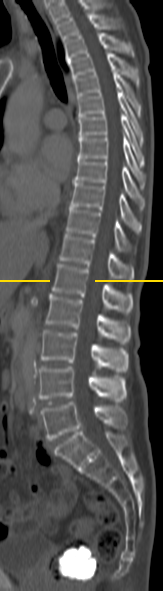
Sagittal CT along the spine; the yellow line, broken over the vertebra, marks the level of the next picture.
The line runs through the body of L1.
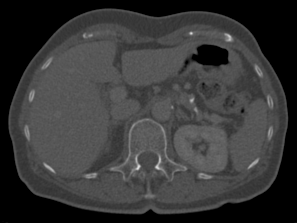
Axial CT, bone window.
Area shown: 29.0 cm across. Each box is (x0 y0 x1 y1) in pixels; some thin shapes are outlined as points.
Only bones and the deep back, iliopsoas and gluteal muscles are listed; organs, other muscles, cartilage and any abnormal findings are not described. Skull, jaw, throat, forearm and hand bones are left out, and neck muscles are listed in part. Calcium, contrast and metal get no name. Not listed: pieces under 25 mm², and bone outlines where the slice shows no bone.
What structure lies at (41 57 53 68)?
Right 8th rib.
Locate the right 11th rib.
At (43 162 54 172).
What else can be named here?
Left 11th rib: (248 159 258 168)
Left 12th rib: (198 173 213 178)
Right 12th rib: (83 173 96 178)
Left 8th rib: (254 65 262 75)
Right deep back muscles: (78 176 142 201)
Right 10th rib: (25 125 28 139)
L1 vertebra: (111 119 187 181)
Left 10th rib: (268 126 271 138)
Part of T12: (138 173 144 178) and (146 188 153 196)
Left 9th rib: (268 94 271 107)
Right 9th rib: (29 89 34 101)
Left deep back muscles: (157 174 221 201)